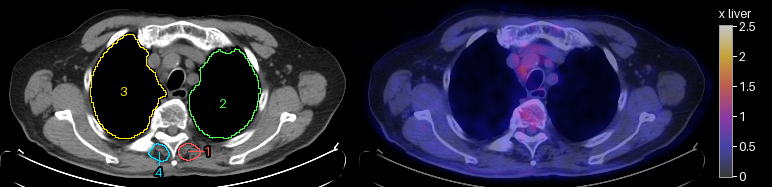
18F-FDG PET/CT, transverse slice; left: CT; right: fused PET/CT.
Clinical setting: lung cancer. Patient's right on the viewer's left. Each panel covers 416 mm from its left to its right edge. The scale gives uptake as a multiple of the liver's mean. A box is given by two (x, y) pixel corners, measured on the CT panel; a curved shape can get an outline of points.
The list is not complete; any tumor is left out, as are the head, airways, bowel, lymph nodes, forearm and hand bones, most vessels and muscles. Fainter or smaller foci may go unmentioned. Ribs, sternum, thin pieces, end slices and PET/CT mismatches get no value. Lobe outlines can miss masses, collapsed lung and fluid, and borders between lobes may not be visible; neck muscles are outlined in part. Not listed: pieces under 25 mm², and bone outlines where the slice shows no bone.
Thoracic level.
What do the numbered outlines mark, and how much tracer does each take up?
1: left deep back muscles, mean uptake 0.3 times the liver's
2: left upper lobe, mean uptake 0.2 times the liver's
3: right upper lobe, mean uptake 0.2 times the liver's
4: right deep back muscles, mean uptake 0.4 times the liver's
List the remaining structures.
Left lower lobe: (213, 138)-(222, 139)
Left scapula: outline (283, 112) (293, 113) (294, 119) (284, 121) (276, 134) (249, 152) (242, 162) (230, 162) (230, 157) (233, 155) (246, 152) (270, 137) (276, 131)
Right scapula: outline (67, 109) (71, 113) (78, 134) (95, 148) (116, 157) (116, 161) (107, 161) (103, 154) (88, 146) (78, 137) (68, 119) (61, 119) (56, 115) (56, 112)
Sternum: (156, 21)-(209, 44)
Vertebrae (parts of three levels): (166, 100)-(183, 106) and (156, 104)-(187, 128) and (156, 132)-(166, 136) and (156, 134)-(187, 155); mean uptake 0.9 times the liver's
Right ribs: (107, 30)-(125, 47) and (85, 71)-(90, 90) and (88, 116)-(106, 139) and (132, 125)-(156, 149)
Left ribs: (245, 50)-(258, 71) and (259, 92)-(266, 110) and (225, 132)-(251, 146)